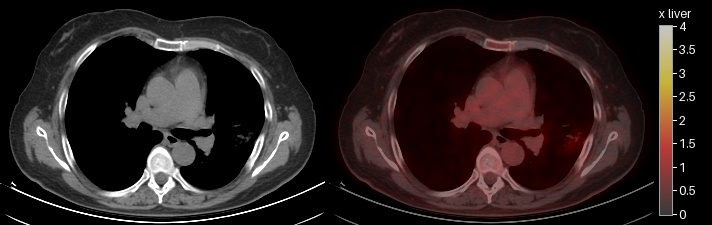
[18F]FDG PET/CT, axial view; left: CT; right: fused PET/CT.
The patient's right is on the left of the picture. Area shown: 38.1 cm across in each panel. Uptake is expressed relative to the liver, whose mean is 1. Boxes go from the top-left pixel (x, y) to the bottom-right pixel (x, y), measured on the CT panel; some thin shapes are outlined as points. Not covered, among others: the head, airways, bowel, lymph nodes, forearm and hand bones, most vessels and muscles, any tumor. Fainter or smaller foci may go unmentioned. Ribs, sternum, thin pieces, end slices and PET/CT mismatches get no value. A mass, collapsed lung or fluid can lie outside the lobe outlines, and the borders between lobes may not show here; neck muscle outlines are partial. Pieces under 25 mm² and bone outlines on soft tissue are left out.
Chest.
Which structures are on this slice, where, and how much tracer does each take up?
The left lower lobe is at (181, 146) to (249, 189), mean uptake 0.3 times the liver's. Right lower lobe, (74, 131) to (161, 190), mean uptake 0.3 times the liver's. Left upper lobe, (189, 49) to (263, 152), mean uptake 0.3 times the liver's. Right upper lobe (66, 36) to (174, 151): mean uptake 0.2 times the liver's. Aorta (148, 76) to (174, 102) and (172, 143) to (195, 166): mean uptake 0.7 times the liver's. Pulmonary artery, (134, 72) to (199, 125) and (199, 139) to (210, 147), mean uptake 0.7 times the liver's. Left deep back muscles, (165, 190) to (196, 205), mean uptake 0.3 times the liver's. The right deep back muscles are at (130, 190) to (156, 204), mean uptake 0.4 times the liver's. The left scapula is at (252, 132) to (288, 176). Right scapula: (37, 127) to (69, 171). The sternum is at (154, 39) to (183, 50). Vertebrae (parts of two levels): (148, 148) to (173, 174) and (148, 174) to (157, 187) and (163, 177) to (173, 188) and (153, 185) to (173, 198). The right ribs are at (75, 45) to (94, 67) and (59, 93) to (66, 116) and (62, 138) to (74, 167) and outline (145, 170) (148, 178) (133, 192) (126, 196) (108, 194) (110, 192) (125, 190) (132, 186) (141, 178). The left ribs are at (216, 46) to (230, 55) and (252, 70) to (264, 87) and (265, 104) to (271, 120) and (247, 137) to (262, 168) and (173, 169) to (201, 193).